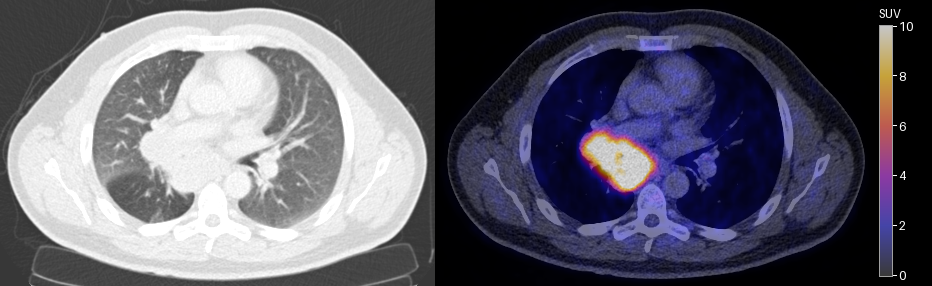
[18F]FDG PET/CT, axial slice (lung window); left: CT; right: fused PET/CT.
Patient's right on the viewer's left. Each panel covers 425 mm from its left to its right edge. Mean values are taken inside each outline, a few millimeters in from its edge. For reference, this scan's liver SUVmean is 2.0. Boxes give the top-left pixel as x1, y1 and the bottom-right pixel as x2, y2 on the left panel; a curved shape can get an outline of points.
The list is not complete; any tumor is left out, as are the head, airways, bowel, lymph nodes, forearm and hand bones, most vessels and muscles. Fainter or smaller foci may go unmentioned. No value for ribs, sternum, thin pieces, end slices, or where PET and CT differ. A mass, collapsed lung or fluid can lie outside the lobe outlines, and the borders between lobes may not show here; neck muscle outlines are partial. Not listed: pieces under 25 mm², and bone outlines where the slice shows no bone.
The slice passes through the chest.
[{"structure": "lower lobe of the left lung", "location": "x1=239 y1=162 x2=339 y2=227", "uptake": "mean SUV 0.8, below the liver"}, {"structure": "lower lobe of the right lung", "location": "x1=103 y1=171 x2=193 y2=222", "uptake": "mean SUV 0.7, well below the liver"}, {"structure": "upper lobe of the left lung", "location": "x1=246 y1=46 x2=344 y2=165", "uptake": "mean SUV 0.8, below the liver"}, {"structure": "upper lobe of the right lung", "location": "x1=92 y1=50 x2=202 y2=184", "uptake": "mean SUV 0.8, below the liver"}, {"structure": "right atrium", "location": "x1=177 y1=79 x2=191 y2=99"}, {"structure": "right ventricle", "location": "x1=211 y1=56 x2=264 y2=101", "uptake": "mean SUV 1.3, below the liver"}, {"structure": "aorta", "location": "x1=189 y1=85 x2=227 y2=113 and x1=225 y1=171 x2=250 y2=198", "uptake": "mean SUV 1.3, below the liver"}, {"structure": "pulmonary artery", "location": "x1=174 y1=123 x2=210 y2=142 and x1=266 y1=162 x2=276 y2=175"}, {"structure": "left paraspinal muscles", "location": "x1=216 y1=236 x2=261 y2=258", "uptake": "mean SUV 1.0"}, {"structure": "right paraspinal muscles", "location": "x1=166 y1=234 x2=205 y2=256", "uptake": "mean SUV 1.0"}, {"structure": "left scapula", "location": "outline 387,155 390,157 384,172 373,181 365,194 348,211 353,200 366,189 372,180 379,159"}, {"structure": "right scapula", "location": "outline 51,159 56,162 63,183 77,195 89,222 59,180 46,171 45,166"}, {"structure": "sternum", "location": "x1=198 y1=36 x2=235 y2=50"}, {"structure": "vertebrae (parts of two levels)", "location": "outline 211,183 215,183 224,194 227,218 247,228 250,233 247,239 228,232 211,236 201,230 182,239 176,238 174,230 177,227 199,218 200,194 and x1=206 y1=239 x2=213 y2=250", "uptake": "mean SUV 1.8"}, {"structure": "right ribs", "location": "x1=109 y1=51 x2=149 y2=84 and x1=82 y1=125 x2=91 y2=162 and x1=99 y1=200 x2=122 y2=226 and x1=189 y1=212 x2=195 y2=216 and x1=140 y1=217 x2=186 y2=233"}, {"structure": "left ribs", "location": "x1=339 y1=93 x2=353 y2=156 and x1=316 y1=196 x2=341 y2=226 and x1=230 y1=210 x2=236 y2=217 and x1=259 y1=225 x2=295 y2=239"}]
Increased uptake in the chest, right of the midline, next to the pulmonary artery covers x1=140 y1=126 x2=220 y2=195 (peak above the display maximum of SUV 10).